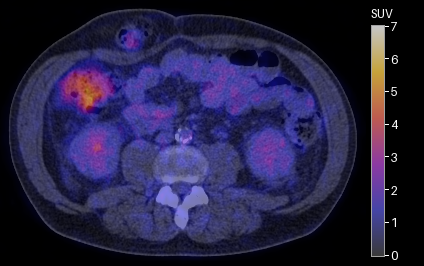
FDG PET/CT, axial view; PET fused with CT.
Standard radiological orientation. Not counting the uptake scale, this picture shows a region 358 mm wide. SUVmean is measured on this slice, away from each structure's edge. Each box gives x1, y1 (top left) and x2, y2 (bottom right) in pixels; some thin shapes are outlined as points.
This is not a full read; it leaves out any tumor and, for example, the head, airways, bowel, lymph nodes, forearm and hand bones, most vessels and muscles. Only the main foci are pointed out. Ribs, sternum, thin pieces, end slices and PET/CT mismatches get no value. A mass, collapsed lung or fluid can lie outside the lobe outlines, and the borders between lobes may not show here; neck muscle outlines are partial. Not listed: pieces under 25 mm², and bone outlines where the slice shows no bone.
The slice passes through the abdomen.
Left kidney x1=247 y1=129 x2=294 y2=178: mean SUV 1.9. Right kidney x1=70 y1=124 x2=120 y2=177: mean SUV 1.9. The aorta is at x1=176 y1=127 x2=190 y2=141. IVC at x1=156 y1=132 x2=172 y2=143. Left paraspinal muscles, x1=191 y1=198 x2=255 y2=240, mean SUV 0.7. Right paraspinal muscles, x1=107 y1=198 x2=174 y2=238, mean SUV 0.7. Left psoas muscle x1=205 y1=142 x2=238 y2=184: mean SUV 0.8. Right psoas muscle x1=122 y1=139 x2=155 y2=186: mean SUV 0.8. Vertebrae (parts of two levels), x1=164 y1=175 x2=197 y2=181 and x1=156 y1=185 x2=170 y2=201 and x1=191 y1=185 x2=207 y2=203 and x1=162 y1=193 x2=177 y2=206 and x1=175 y1=193 x2=201 y2=226, mean SUV 1.1.
There is also increased uptake at x1=77 y1=78 x2=100 y2=107 (SUV up to 5.2 here).